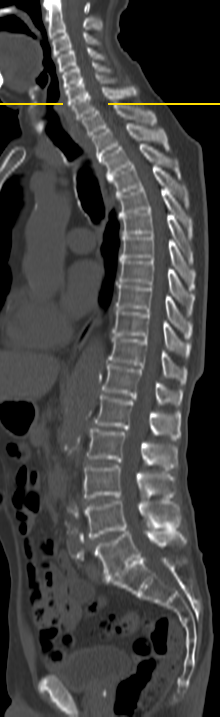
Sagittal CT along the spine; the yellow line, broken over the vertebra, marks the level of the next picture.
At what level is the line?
The line crosses the C7 vertebral body.
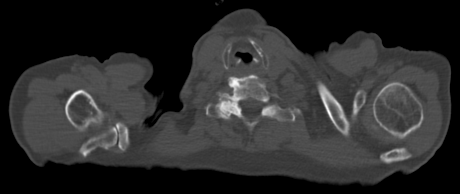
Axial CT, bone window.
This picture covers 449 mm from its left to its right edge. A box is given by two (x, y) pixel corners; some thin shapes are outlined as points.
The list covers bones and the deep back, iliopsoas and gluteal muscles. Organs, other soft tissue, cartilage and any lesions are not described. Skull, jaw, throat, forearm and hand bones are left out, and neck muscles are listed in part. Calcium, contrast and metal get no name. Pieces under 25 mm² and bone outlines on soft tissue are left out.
[{"structure": "part of C6", "location": "(229, 75)-(257, 80)"}, {"structure": "C7 vertebra", "location": "outline (246, 81) (259, 82) (267, 92) (277, 93) (279, 97) (271, 95) (266, 101) (240, 98) (237, 106) (243, 118) (223, 111) (220, 102) (228, 99) (220, 98) (217, 93) (228, 93) (232, 97) (234, 88) and (261, 107)-(271, 115)"}, {"structure": "part of T1", "location": "(267, 106)-(294, 120) and (206, 104)-(228, 118) and (247, 122)-(256, 129)"}, {"structure": "left 1st rib", "location": "(292, 109)-(299, 115)"}, {"structure": "left clavicle", "location": "outline (319, 81) (352, 124) (348, 136) (332, 121) (317, 86)"}, {"structure": "right clavicle", "location": "(115, 123)-(129, 149)"}, {"structure": "left humerus", "location": "(373, 82)-(423, 138)"}, {"structure": "right humerus", "location": "(65, 89)-(109, 131)"}, {"structure": "left scapula", "location": "(381, 147)-(409, 162) and (349, 92)-(364, 125) and (371, 123)-(380, 131)"}, {"structure": "right scapula", "location": "(80, 121)-(117, 156)"}, {"structure": "left deep back muscles (part)", "location": "(257, 121)-(285, 148)"}, {"structure": "right deep back muscles (part)", "location": "(209, 121)-(240, 145)"}]